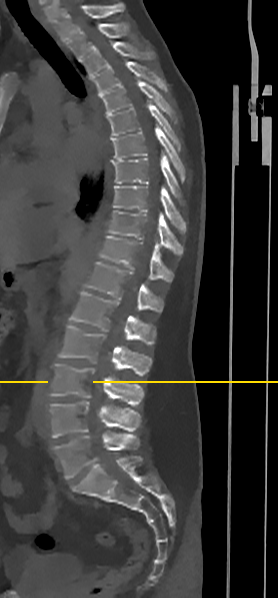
The yellow line on this side view shows where the following axial slice lies.
The slice is at L3.
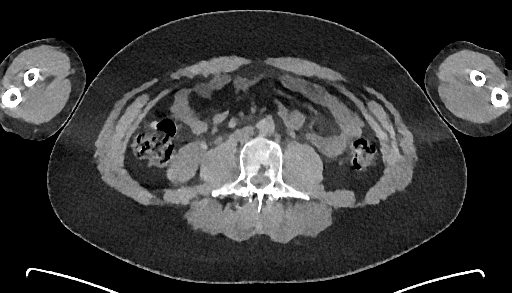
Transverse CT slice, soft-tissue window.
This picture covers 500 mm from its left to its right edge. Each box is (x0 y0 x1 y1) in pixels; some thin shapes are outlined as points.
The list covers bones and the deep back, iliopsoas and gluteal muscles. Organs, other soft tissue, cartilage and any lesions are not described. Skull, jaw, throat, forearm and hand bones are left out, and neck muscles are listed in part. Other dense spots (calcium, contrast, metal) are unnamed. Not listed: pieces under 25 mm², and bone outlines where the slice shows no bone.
L3 vertebra: outline 253,138 264,138 280,148 281,180 288,188 306,195 307,199 269,191 261,197 259,214 258,195 251,190 246,194 241,190 213,196 215,189 232,184 241,176 239,154 242,146. Left deep back muscles: (264 199 328 240). Right deep back muscles: (191 199 256 238). The left psoas is at (284 142 320 188). The right psoas is at (200 141 236 185).